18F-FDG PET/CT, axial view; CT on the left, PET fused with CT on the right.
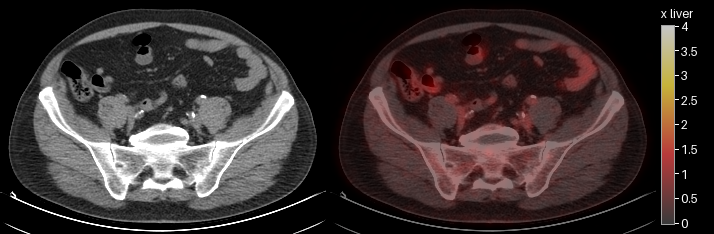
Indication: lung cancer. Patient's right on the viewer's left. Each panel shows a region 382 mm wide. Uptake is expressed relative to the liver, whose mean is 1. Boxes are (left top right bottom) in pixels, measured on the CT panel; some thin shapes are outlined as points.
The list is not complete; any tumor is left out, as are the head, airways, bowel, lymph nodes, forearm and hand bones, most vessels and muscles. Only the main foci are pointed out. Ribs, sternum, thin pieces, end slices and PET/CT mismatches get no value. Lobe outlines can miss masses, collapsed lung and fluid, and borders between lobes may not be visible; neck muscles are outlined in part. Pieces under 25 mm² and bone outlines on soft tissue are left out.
The slice passes through the pelvis.
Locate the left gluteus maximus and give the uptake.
At (207 165 276 205); mean uptake 0.2 times the liver's.
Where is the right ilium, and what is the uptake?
Outline 47,87 51,88 58,109 69,126 91,141 109,144 114,165 127,183 122,199 112,196 105,186 104,177 90,150 53,122 39,98 40,92; mean uptake 0.5 times the liver's.
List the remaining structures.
Right iliac artery: (117 95 127 103)
Right iliopsoas: (59 98 125 141); mean uptake 0.3 times the liver's
Right gluteus medius: (33 116 98 177); mean uptake 0.3 times the liver's
Left ilium: outline 283,91 292,97 290,108 272,128 245,143 220,175 217,186 209,194 199,196 196,183 210,164 215,144 238,140 258,129 270,116; mean uptake 0.4 times the liver's
Left deep back muscles: (168 190 192 200)
Right gluteus minimus: (52 124 60 131)
Right deep back muscles: (130 187 158 200); mean uptake 0.4 times the liver's
Left psoas: (198 98 229 130); mean uptake 0.3 times the liver's
Left iliac artery: (197 96 205 103)
Right gluteus maximus: (47 164 107 204); mean uptake 0.2 times the liver's
Left gluteus medius: outline 290,115 295,118 295,132 284,154 259,162 233,176 225,176 231,163 242,152 273,133; mean uptake 0.2 times the liver's
Right iliac vein: (126 107 135 119)
Left iliacus: outline 267,96 275,99 275,105 261,125 234,139 228,140 221,136 237,120 250,115; mean uptake 0.2 times the liver's
Left iliac vein: (190 115 200 128)
Vertebra: (133 125 186 143); mean uptake 0.4 times the liver's
Sacrum: (111 141 213 190); mean uptake 0.5 times the liver's